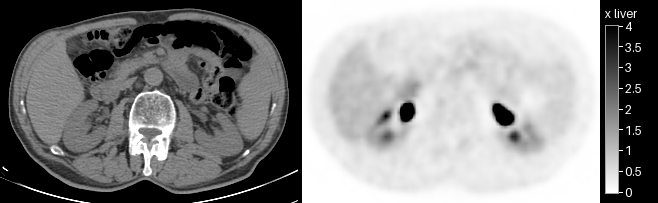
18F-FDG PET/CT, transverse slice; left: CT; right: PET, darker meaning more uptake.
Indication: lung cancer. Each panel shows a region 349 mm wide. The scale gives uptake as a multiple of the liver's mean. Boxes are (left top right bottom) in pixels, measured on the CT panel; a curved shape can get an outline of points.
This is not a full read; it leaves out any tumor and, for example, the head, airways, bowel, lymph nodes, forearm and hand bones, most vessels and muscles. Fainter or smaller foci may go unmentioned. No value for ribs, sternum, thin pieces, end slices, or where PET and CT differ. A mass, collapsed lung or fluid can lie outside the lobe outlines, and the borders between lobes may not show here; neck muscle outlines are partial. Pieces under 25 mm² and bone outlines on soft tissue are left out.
Abdomen.
[{"structure": "left kidney", "location": "(194 113 238 149)", "uptake": "mean uptake 1.6 times the liver's"}, {"structure": "right kidney", "location": "(62 99 104 151)", "uptake": "mean uptake 1.7 times the liver's"}, {"structure": "liver", "location": "(27 39 83 143)", "uptake": "here 1.0 times the whole liver's mean"}, {"structure": "pancreas", "location": "(115 57 143 80)", "uptake": "mean uptake 0.6 times the liver's"}, {"structure": "spleen", "location": "(237 71 269 138)", "uptake": "mean uptake 0.7 times the liver's"}, {"structure": "aorta", "location": "(143 67 163 85)", "uptake": "mean uptake 0.8 times the liver's"}, {"structure": "inferior vena cava", "location": "(120 79 133 89)"}, {"structure": "left deep back muscles", "location": "(154 149 216 183)", "uptake": "mean uptake 0.3 times the liver's"}, {"structure": "right deep back muscles", "location": "(77 150 140 180)", "uptake": "mean uptake 0.4 times the liver's"}, {"structure": "left psoas", "location": "(177 105 191 140)", "uptake": "mean uptake 0.2 times the liver's"}, {"structure": "right psoas", "location": "(106 104 122 137)", "uptake": "mean uptake 0.3 times the liver's"}, {"structure": "vertebrae (parts of two levels)", "location": "(129 91 175 159) and (135 142 160 175)", "uptake": "mean uptake 0.6 times the liver's"}, {"structure": "right rib", "location": "(51 146 62 154)"}]
Increased uptake in or close to the left kidney lies at (190 103 212 126) and (206 131 218 142); brightest of these: peak over 4 x liver, where the scale ends. Increased uptake in or close to the right kidney lies at (76 110 88 124), (80 132 90 141) and (97 101 113 122); highest among them: peak over 4 x liver, where the scale ends.